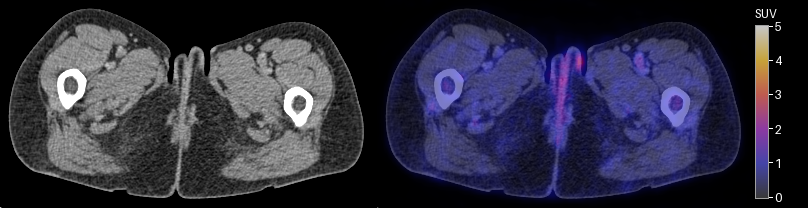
18F-FDG PET/CT, axial view; left: CT; right: fused PET/CT.
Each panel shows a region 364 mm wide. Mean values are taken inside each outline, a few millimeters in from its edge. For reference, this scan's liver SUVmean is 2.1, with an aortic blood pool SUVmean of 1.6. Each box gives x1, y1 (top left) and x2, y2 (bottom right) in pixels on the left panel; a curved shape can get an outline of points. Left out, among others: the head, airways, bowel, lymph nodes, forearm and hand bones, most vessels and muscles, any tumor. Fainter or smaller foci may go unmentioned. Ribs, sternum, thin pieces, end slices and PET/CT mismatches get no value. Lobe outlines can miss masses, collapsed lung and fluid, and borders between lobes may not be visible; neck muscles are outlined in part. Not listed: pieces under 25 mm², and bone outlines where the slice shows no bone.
Level of the upper thighs, below the pelvic bones.
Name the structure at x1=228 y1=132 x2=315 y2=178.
Left gluteus maximus, mean SUV 0.6.
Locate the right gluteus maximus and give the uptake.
At x1=51 y1=119 x2=112 y2=170; mean SUV 0.5.
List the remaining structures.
Left femur: x1=284 y1=86 x2=312 y2=125; mean SUV 1.1
Right femur: x1=57 y1=68 x2=85 y2=108; mean SUV 0.9